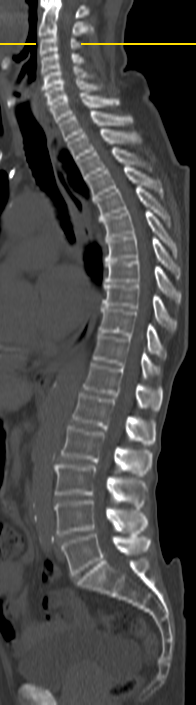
The yellow line on this side view shows where the following axial slice lies.
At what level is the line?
Level: C3.
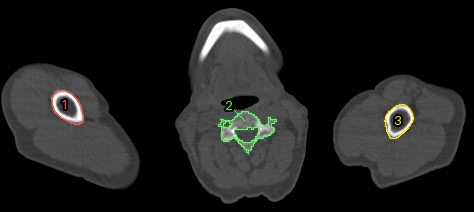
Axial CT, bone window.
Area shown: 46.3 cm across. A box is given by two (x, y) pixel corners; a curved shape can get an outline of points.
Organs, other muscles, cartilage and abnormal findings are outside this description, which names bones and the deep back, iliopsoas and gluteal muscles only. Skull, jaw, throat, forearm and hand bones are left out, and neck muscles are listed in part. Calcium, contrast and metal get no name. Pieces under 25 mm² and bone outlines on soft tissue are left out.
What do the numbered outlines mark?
1: right humerus
2: C3 vertebra
3: left humerus